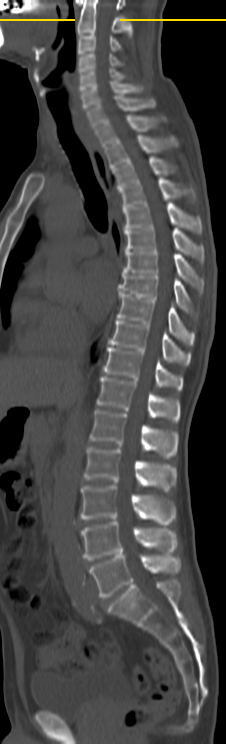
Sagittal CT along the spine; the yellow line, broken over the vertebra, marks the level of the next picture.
The line runs through the body of C2.
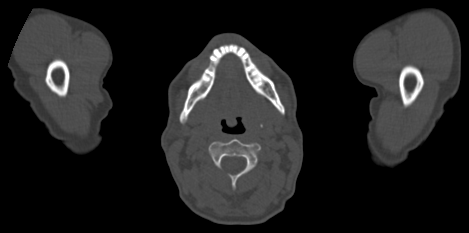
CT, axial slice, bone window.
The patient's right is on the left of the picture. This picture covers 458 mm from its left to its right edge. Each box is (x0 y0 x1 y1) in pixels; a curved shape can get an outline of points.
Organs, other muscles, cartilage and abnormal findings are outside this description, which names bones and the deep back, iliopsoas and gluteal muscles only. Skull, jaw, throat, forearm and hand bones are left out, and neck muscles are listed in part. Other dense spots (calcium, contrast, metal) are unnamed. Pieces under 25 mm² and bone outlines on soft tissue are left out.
The C2 vertebra is at outline 233,139 242,144 256,142 259,145 255,166 236,178 235,187 230,175 243,172 247,159 243,155 224,155 217,166 208,151 213,142. Left humerus: (399 64 423 107). Right humerus at (45 57 69 97).